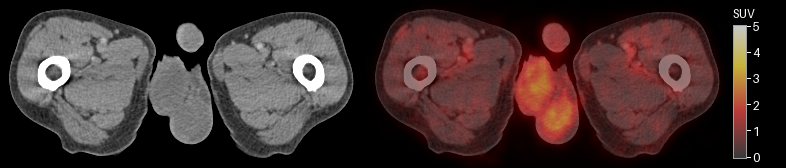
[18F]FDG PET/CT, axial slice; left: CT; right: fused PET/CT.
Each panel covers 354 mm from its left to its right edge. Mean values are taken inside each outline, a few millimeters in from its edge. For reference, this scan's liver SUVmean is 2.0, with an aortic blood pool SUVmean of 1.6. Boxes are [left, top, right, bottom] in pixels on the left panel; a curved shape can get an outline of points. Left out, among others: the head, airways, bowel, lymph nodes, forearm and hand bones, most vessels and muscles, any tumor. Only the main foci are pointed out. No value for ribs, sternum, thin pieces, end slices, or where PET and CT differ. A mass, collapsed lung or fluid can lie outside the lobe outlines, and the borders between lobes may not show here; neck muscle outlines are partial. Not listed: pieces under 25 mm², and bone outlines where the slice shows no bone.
Upper thighs.
[{"structure": "left gluteus maximus", "location": "[281, 108, 305, 132]"}, {"structure": "right gluteus maximus", "location": "[60, 106, 102, 141]"}, {"structure": "left femur", "location": "[293, 54, 324, 90]", "uptake": "SUVmean 0.5"}, {"structure": "right femur", "location": "[37, 56, 70, 90]", "uptake": "SUVmean 0.7"}]